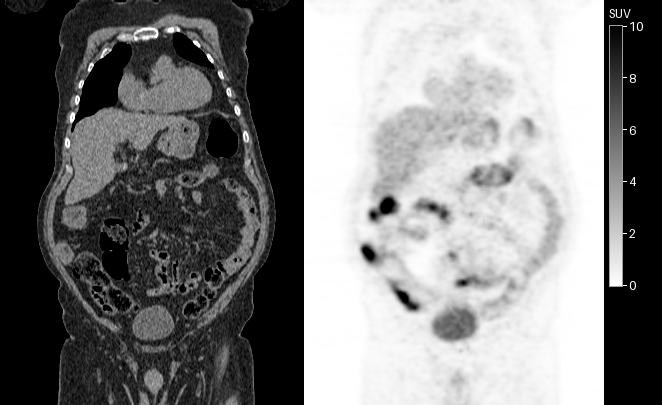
18F-FDG PET/CT, coronal reformat; left: CT; right: PET, darker meaning more uptake.
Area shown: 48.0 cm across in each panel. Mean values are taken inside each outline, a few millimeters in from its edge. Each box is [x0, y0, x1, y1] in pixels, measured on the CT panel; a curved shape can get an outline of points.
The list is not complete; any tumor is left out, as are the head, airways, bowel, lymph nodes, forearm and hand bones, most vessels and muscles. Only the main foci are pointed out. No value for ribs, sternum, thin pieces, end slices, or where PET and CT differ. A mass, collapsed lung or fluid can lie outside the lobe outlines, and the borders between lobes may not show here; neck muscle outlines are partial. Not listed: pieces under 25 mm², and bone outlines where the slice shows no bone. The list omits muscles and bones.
The plane lies in the middle of the trunk.
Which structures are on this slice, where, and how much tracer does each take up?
Structures:
- Bladder: [133, 309, 173, 340]; SUV up to 6.7 here
- Liver: [65, 109, 184, 203]; mean SUV 2.8
- Lower lobe of the right lung: [72, 120, 77, 128]
- Middle lobe of the right lung: [75, 75, 120, 119]; mean SUV 0.4
- Upper lobe of the left lung: [173, 34, 212, 66]; mean SUV 0.3
- Upper lobe of the right lung: [86, 45, 130, 81]; mean SUV 0.5
- Pancreas: [143, 159, 146, 166]
- Stomach with its contents: [158, 120, 198, 158]; mean SUV 2.3; in or next to it: SUV up to 4.6 here
- Heart muscle: [164, 66, 212, 110]; mean SUV 1.6
- Right atrium: [117, 71, 146, 111]; mean SUV 1.8
- Left ventricle: [176, 73, 206, 104]; mean SUV 1.8
- Right ventricle: [145, 60, 177, 113]; mean SUV 2.0
- Portal or splenic vein: [128, 137, 132, 140]
- Pulmonary artery: [158, 56, 167, 61]
A focus of increased uptake lies in the lower chest or upper abdomen, left of the midline, at [222, 120, 227, 128]; SUV up to 4.9 here.
There is also increased uptake at [111, 199, 144, 222], [56, 244, 80, 263] and [165, 167, 189, 185] (brightest of these: peak above the display maximum of SUV 10), outside the named organs. Uptake is also increased at [64, 193, 94, 222], [87, 281, 115, 310] and [152, 276, 184, 286] (brightest of these: peak above the display maximum of SUV 10).